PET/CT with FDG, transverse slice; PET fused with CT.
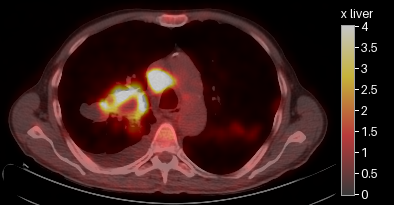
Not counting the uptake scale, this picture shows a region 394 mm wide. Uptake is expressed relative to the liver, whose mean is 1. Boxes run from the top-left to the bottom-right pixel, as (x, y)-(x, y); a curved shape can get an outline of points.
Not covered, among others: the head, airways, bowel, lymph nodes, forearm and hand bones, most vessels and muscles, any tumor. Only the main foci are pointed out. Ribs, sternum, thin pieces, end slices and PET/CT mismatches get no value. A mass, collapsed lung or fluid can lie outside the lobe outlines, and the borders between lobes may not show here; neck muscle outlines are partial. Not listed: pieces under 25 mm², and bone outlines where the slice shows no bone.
Chest.
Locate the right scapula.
Outline (35, 126) (51, 141) (55, 150) (62, 157) (76, 163) (84, 173) (61, 159) (45, 138) (31, 136) (28, 131).
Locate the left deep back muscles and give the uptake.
At (169, 172)-(192, 186); mean uptake 0.5 times the liver's.
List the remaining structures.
Left ribs: (254, 35)-(269, 52) and (278, 74)-(285, 94) and (273, 111)-(281, 131) and outline (263, 146) (266, 146) (265, 151) (249, 170) (238, 177) (229, 177) (246, 164) and outline (179, 150) (198, 167) (215, 177) (203, 176) (196, 173) (179, 158) (177, 155)
Right upper lobe: (59, 22)-(174, 147); mean uptake 0.3 times the liver's
Left upper lobe: (174, 21)-(279, 152); mean uptake 0.3 times the liver's
Left lower lobe: (183, 138)-(254, 173); mean uptake 0.3 times the liver's
Right lower lobe: outline (134, 136) (141, 136) (135, 143) (113, 153) (105, 151) (94, 153) (80, 147) (82, 144) (117, 147)
Aorta: (170, 54)-(206, 135); mean uptake 0.8 times the liver's
Right ribs: (69, 38)-(84, 53) and (52, 71)-(60, 86) and (54, 102)-(60, 123) and outline (70, 140) (91, 162) (103, 170) (128, 165) (149, 150) (152, 154) (133, 171) (119, 174) (96, 172) (87, 168) (76, 157) (68, 145)
Left scapula: outline (297, 131) (304, 135) (305, 138) (302, 141) (289, 142) (274, 162) (250, 176) (254, 170) (273, 160) (280, 153) (288, 138)
Vertebrae (parts of two levels): (151, 123)-(178, 152) and outline (153, 157) (163, 164) (168, 164) (175, 157) (179, 163) (184, 164) (192, 172) (192, 175) (188, 176) (172, 166) (156, 166) (142, 174) (136, 174) (142, 166) (151, 165) and (158, 167)-(169, 182); mean uptake 1.5 times the liver's
Right deep back muscles: (136, 170)-(160, 184)
Sternum: (159, 15)-(187, 27)
There is a focus of increased uptake in the chest, near the midline, next to the right upper lobe and the aorta (peak above 4 times the liver's mean, the top of the scale), at (144, 67)-(175, 95). An area of increased uptake lies in the chest, right of the midline, next to the right upper lobe, covering (97, 80)-(150, 133); peak above 4 times the liver's mean, the top of the scale.